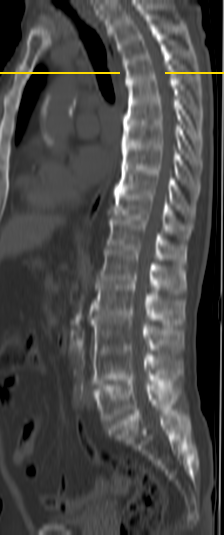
The yellow line on this side view shows where the following axial slice lies.
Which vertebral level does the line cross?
Level: T5.
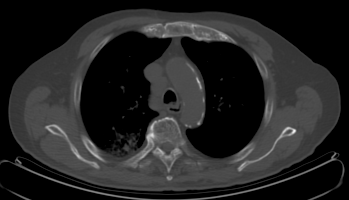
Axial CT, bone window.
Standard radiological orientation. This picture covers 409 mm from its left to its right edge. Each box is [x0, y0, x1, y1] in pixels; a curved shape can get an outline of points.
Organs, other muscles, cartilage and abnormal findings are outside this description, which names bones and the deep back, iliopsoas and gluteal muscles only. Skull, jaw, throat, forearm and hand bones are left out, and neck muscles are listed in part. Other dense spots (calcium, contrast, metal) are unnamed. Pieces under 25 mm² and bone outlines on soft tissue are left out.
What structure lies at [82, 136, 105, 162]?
Right rib 5.
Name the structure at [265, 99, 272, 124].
Left rib 4.
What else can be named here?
Left paraspinal muscles: [173, 160, 198, 176]
Left rib 2: [227, 37, 235, 43]
Right rib 4: [74, 80, 80, 107]
Left scapula: outline 287,126 294,128 295,132 280,138 268,154 238,170 238,167 243,162 254,160 265,154
T5: [150, 117, 181, 145] and [157, 152, 181, 171]
Left rib 6: [181, 141, 190, 155] and [198, 161, 205, 164]
Right rib 6: outline 147,138 151,139 153,143 152,149 135,167 123,165 123,162 145,147
Right scapula: outline 52,124 63,129 83,158 95,162 99,167 78,158 62,136 54,134 46,128 46,126
Left rib 5: [231, 143, 254, 162]
Right paraspinal muscles: [139, 160, 164, 176]
Sternum: [158, 21, 203, 39]
Left rib 3: [254, 55, 267, 79]
Part of T6: [153, 148, 163, 153] and [140, 160, 149, 166] and [170, 148, 179, 154]
Right rib 3: [90, 36, 109, 59]